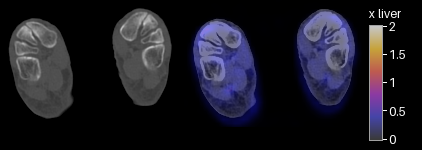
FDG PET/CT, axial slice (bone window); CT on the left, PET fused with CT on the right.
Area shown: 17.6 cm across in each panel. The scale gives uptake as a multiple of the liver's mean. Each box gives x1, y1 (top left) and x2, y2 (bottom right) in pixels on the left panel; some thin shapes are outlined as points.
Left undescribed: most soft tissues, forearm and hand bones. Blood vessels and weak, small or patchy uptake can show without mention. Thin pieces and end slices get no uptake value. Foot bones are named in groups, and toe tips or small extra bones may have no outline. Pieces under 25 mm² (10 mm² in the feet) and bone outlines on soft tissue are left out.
The slice passes through the ankles or feet.
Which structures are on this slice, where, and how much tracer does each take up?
| Structure | Location | Uptake |
|---|---|---|
| left tarsal bones | x1=120 y1=11 x2=164 y2=70 | mean uptake 0.1 times the liver's |
| right tarsal bones | x1=14 y1=21 x2=56 y2=80 | mean uptake 0.2 times the liver's |